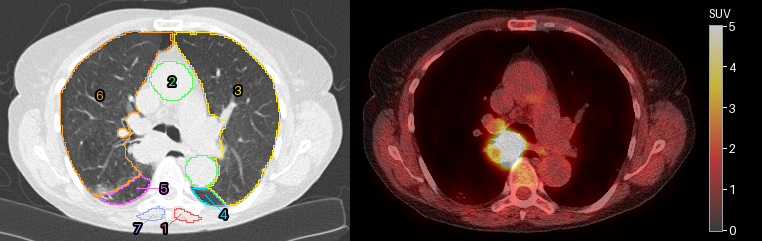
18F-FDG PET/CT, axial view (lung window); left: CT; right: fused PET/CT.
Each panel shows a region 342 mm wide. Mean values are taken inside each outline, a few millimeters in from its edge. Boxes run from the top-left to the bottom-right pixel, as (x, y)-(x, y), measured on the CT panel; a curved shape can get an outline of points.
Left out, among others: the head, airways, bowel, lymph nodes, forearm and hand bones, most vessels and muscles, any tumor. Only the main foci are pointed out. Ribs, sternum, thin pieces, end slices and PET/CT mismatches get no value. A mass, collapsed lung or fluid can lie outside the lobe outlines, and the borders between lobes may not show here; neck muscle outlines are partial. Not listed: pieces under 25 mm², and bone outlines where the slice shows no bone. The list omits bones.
Thoracic level.
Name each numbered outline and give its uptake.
1: left deep back muscles
2: aorta, SUVmean 1.4
3: left upper lobe, SUVmean 0.4
4: left lower lobe
5: right lower lobe
6: right upper lobe, SUVmean 0.3
7: right deep back muscles
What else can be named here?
Pulmonary artery: (180, 100)-(215, 153); SUVmean 1.4
There is a focus of increased uptake in the right lung field, in or next to the right upper lobe (peak above SUV 5, the top of the scale), at (131, 120)-(173, 170).